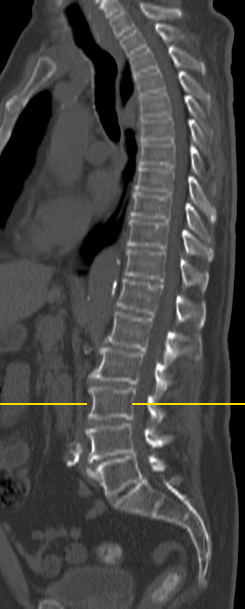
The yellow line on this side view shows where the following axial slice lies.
The slice is at L3.
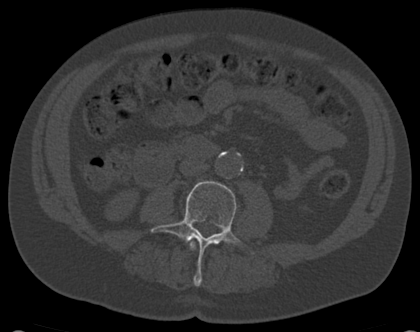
Transverse CT slice, bone window.
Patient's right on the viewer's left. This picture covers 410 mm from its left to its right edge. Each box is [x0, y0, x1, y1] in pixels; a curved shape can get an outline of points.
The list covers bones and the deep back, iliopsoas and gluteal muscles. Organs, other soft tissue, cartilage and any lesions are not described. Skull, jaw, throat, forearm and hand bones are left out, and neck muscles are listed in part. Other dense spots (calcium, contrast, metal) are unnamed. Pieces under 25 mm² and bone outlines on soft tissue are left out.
Anatomy:
Part of L2: [190, 241, 194, 248]
L3 vertebra: outline 202,181 223,184 234,194 235,211 229,231 240,245 221,240 205,246 200,260 200,283 195,285 198,240 195,237 185,240 169,231 152,229 180,223 185,217 187,197
Left deep back muscles: [205, 249, 272, 293]
Right deep back muscles: [127, 237, 194, 286]
Left psoas: [236, 183, 271, 237]
Right psoas: [141, 184, 175, 222]